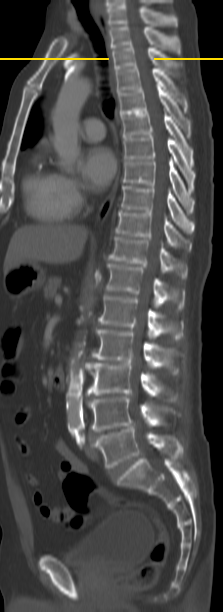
The yellow line on this side view shows where the following axial slice lies.
The line runs through the body of T3.
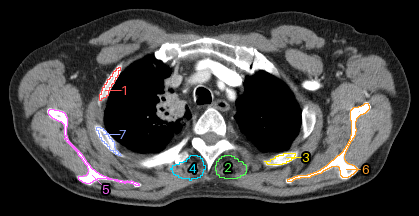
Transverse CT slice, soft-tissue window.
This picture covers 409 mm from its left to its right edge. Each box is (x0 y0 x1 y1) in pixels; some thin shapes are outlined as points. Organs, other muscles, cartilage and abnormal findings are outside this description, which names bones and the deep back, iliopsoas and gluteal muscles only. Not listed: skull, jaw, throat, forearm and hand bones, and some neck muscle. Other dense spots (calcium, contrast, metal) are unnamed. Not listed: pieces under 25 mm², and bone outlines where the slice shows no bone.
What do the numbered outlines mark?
1: right 2nd rib
2: left deep back muscles
3: left 3rd rib
4: right deep back muscles
5: right scapula
6: left scapula
7: right 3rd rib
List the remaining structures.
T3 vertebra: (195 108 225 135) and outline 192,141 203,142 207,147 212,147 219,141 226,141 237,147 224,149 209,167 204,156 193,147
Part of T4: (176 151 188 163)
Left 1st rib: (249 48 277 72)
Left 2nd rib: (303 108 314 137)
Right 1st rib: (155 45 166 60)
Right 4th rib: outline 183,142 173,160 144,164 149,159 155,158
Sternum: (179 38 238 63)